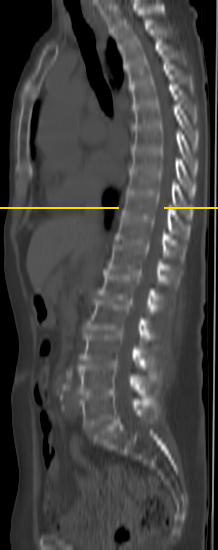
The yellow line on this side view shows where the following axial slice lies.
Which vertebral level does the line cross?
The line runs through the body of T10.
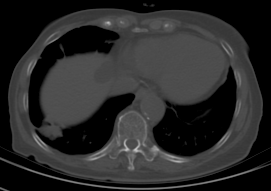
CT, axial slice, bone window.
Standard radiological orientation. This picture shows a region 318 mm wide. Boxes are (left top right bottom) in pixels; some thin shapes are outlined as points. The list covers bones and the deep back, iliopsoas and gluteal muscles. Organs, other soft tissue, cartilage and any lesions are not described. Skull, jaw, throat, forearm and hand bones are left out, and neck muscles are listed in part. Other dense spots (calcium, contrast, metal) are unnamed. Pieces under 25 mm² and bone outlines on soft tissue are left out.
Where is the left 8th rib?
At (234 101 240 116).
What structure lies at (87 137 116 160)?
Right 10th rib.
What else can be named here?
Right 6th rib: (44 33 58 45)
Right deep back muscles: (94 156 126 168)
Left deep back muscles: (135 157 173 171)
Left 9th rib: (212 132 230 151)
T10 vertebra: (109 111 154 161)
Left 6th rib: (222 42 233 56)
Left 7th rib: (234 71 240 87)
Part of T9: (127 153 135 169)
Left 10th rib: (154 147 186 162)
Right 9th rib: (33 135 50 152)
Right 7th rib: (27 60 35 76)
Right 8th rib: (23 93 27 110)